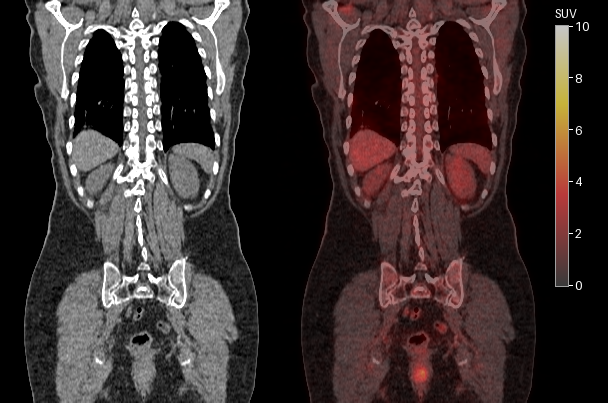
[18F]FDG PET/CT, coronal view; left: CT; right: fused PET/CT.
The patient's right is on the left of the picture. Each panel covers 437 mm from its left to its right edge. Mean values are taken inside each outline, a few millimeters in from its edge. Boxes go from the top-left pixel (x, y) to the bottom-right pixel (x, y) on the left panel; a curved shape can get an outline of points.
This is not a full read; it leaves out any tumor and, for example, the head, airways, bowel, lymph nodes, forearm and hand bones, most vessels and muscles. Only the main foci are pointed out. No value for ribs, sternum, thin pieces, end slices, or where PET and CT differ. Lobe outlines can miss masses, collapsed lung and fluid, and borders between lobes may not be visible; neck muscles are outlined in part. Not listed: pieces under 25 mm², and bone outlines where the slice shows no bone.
The plane lies in the back part of the trunk.
The left kidney is at (169, 154) to (198, 198), SUVmean 2.3. Right kidney, (86, 163) to (112, 192), SUVmean 2.0. The liver is at (73, 129) to (117, 171), SUVmean 2.5. Left lower lobe (157, 37) to (215, 149): SUVmean 0.8. Right lower lobe (73, 62) to (123, 143): SUVmean 0.9. Left upper lobe: outline (167, 22) (179, 22) (184, 26) (187, 33) (193, 37) (194, 46) (201, 58) (202, 66) (198, 65) (195, 56) (182, 40) (177, 40) (170, 36) (161, 36) (160, 38) (162, 28). Right upper lobe (79, 30) to (121, 78): SUVmean 0.6. Spleen (172, 142) to (213, 171): SUVmean 2.0. The left deep back muscles are at (143, 184) to (180, 271) and (137, 0) to (156, 23), SUVmean 0.8. Right deep back muscles, (99, 199) to (138, 271) and (113, 0) to (130, 27), SUVmean 0.8. Left gluteus maximus (186, 274) to (233, 402): SUVmean 0.7. The right gluteus maximus is at (57, 270) to (107, 402), SUVmean 0.7. Left gluteus medius at (187, 262) to (196, 282). Left ilium (169, 257) to (186, 306): SUVmean 1.6. Left ischium: (181, 358) to (189, 365). The right ilium is at (101, 261) to (119, 306), SUVmean 1.5. Right ischium at (95, 358) to (100, 365). The sacrum is at (148, 274) to (173, 305) and (112, 274) to (137, 303) and (134, 285) to (152, 297) and (145, 264) to (149, 269), SUVmean 1.4. The left scapula is at outline (215, 0) (227, 0) (227, 5) (212, 24) (218, 61) (224, 75) (221, 93) (216, 93) (217, 73) (214, 37) (206, 25) (196, 21) (203, 21) (213, 12), SUVmean 1.2. Right scapula outline (49, 0) (57, 0) (59, 12) (65, 21) (77, 24) (82, 19) (80, 25) (68, 34) (63, 43) (62, 66) (67, 88) (65, 98) (61, 95) (64, 80) (61, 65) (61, 47) (66, 32) (64, 26) (46, 8) (46, 2): SUVmean 0.9. Vertebrae (parts of 17 levels), (132, 7) to (138, 18) and (152, 13) to (154, 18) and (129, 19) to (143, 29) and (138, 24) to (154, 38) and (118, 26) to (135, 40) and (124, 39) to (133, 50) and (142, 39) to (149, 48) and (130, 52) to (133, 63) and (144, 52) to (147, 63) and (131, 69) to (135, 80) and (144, 69) to (149, 80) and (130, 82) to (136, 95) and (144, 82) to (150, 95) and (145, 96) to (150, 106) and (132, 97) to (136, 106) and (133, 109) to (136, 117) and (147, 109) to (151, 117) and (131, 120) to (137, 132) and (148, 122) to (154, 132) and (127, 133) to (137, 151) and (147, 135) to (154, 151) and (127, 152) to (156, 177) and (118, 171) to (133, 183) and (148, 172) to (154, 183) and (129, 180) to (144, 194) and (124, 189) to (128, 196) and (134, 199) to (140, 211) and (136, 216) to (140, 230) and (138, 231) to (141, 245) and (141, 247) to (146, 260), SUVmean 1.5. The right ribs are at (84, 26) to (117, 36) and (78, 39) to (86, 50) and (115, 41) to (122, 48) and (122, 52) to (127, 61) and (75, 56) to (81, 66) and (124, 64) to (129, 72) and (71, 73) to (77, 85) and (125, 77) to (130, 89) and (125, 92) to (130, 102) and (71, 94) to (74, 106) and (123, 107) to (130, 115) and (68, 116) to (72, 128) and (125, 122) to (129, 130) and (123, 141) to (127, 149) and (66, 142) to (70, 153) and (70, 165) to (74, 175) and (114, 165) to (121, 175) and (77, 187) to (82, 196) and (87, 201) to (91, 207). Left ribs: (181, 19) to (193, 27) and (155, 21) to (165, 33) and (193, 34) to (201, 42) and (151, 37) to (157, 44) and (198, 49) to (205, 57) and (150, 51) to (156, 57) and (150, 64) to (155, 72) and (205, 67) to (210, 78) and (150, 77) to (155, 87) and (208, 88) to (212, 98) and (151, 90) to (157, 104) and (153, 105) to (158, 113) and (211, 109) to (215, 121) and (155, 120) to (160, 130) and (216, 133) to (219, 145) and (156, 141) to (161, 149) and (214, 163) to (217, 173) and (159, 169) to (166, 183) and (205, 189) to (210, 198) and (185, 206) to (191, 209).
There is also increased uptake at (142, 369) to (147, 378) (peak SUV 4.7 in this picture), outside the named organs.